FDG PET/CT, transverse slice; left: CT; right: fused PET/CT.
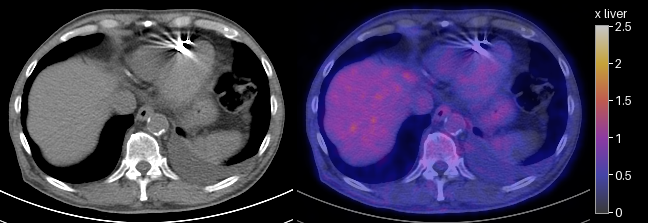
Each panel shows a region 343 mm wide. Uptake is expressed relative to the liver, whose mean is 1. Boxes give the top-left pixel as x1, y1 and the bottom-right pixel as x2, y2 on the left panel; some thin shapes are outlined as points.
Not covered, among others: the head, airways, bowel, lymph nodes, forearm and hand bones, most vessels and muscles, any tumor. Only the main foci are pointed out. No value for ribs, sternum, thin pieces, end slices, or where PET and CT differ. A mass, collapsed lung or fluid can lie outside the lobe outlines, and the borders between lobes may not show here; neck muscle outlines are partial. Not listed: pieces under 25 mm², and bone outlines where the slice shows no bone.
Level of the lung bases and upper abdomen.
[{"structure": "liver", "location": "x1=27 y1=59 x2=114 y2=162", "uptake": "here 0.9 times the whole liver's mean"}, {"structure": "lower lobe of the left lung", "location": "outline 256,78 267,78 269,120 266,133 253,155 240,162 223,165 249,144 254,117 251,109 258,94 254,81 and x1=177 y1=128 x2=184 y2=137"}, {"structure": "lower lobe of the right lung", "location": "outline 37,64 44,66 32,78 27,90 23,125 40,157 49,165 70,168 80,164 97,149 110,119 131,115 132,122 123,132 120,154 107,175 82,182 63,181 45,172 33,158 23,131 21,106 24,86", "uptake": "about 0.4 x liver"}, {"structure": "middle lobe of the right lung", "location": "outline 96,33 100,35 96,43 73,50 56,61 39,63 46,54 64,42"}, {"structure": "upper lobe of the left lung", "location": "x1=233 y1=44 x2=266 y2=79", "uptake": "about 0.2 x liver"}, {"structure": "spleen", "location": "x1=196 y1=131 x2=237 y2=153"}, {"structure": "stomach with its contents", "location": "x1=186 y1=97 x2=217 y2=125"}, {"structure": "heart muscle", "location": "x1=156 y1=41 x2=215 y2=104", "uptake": "about 0.7 x liver"}, {"structure": "left ventricle", "location": "x1=180 y1=48 x2=207 y2=84"}, {"structure": "right ventricle", "location": "x1=127 y1=40 x2=190 y2=81", "uptake": "about 0.7 x liver"}, {"structure": "aorta", "location": "x1=146 y1=113 x2=168 y2=134", "uptake": "about 0.7 x liver"}, {"structure": "IVC", "location": "x1=110 y1=90 x2=135 y2=113", "uptake": "about 0.7 x liver"}, {"structure": "left paraspinal muscles", "location": "x1=148 y1=182 x2=196 y2=201", "uptake": "about 0.4 x liver"}, {"structure": "right paraspinal muscles", "location": "x1=89 y1=182 x2=138 y2=202", "uptake": "about 0.5 x liver"}, {"structure": "vertebrae (parts of two levels)", "location": "x1=126 y1=133 x2=160 y2=175 and x1=140 y1=180 x2=147 y2=200", "uptake": "about 0.7 x liver"}, {"structure": "right ribs", "location": "x1=26 y1=61 x2=35 y2=76 and x1=15 y1=96 x2=20 y2=112 and x1=20 y1=133 x2=30 y2=153 and x1=108 y1=160 x2=127 y2=181 and x1=46 y1=177 x2=74 y2=191"}, {"structure": "left ribs", "location": "x1=229 y1=31 x2=237 y2=38 and x1=261 y1=58 x2=271 y2=75 and x1=271 y1=96 x2=276 y2=114 and x1=259 y1=135 x2=269 y2=154 and x1=160 y1=159 x2=177 y2=178 and x1=205 y1=176 x2=237 y2=191"}]